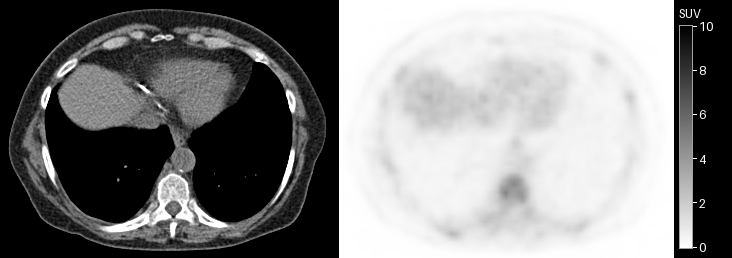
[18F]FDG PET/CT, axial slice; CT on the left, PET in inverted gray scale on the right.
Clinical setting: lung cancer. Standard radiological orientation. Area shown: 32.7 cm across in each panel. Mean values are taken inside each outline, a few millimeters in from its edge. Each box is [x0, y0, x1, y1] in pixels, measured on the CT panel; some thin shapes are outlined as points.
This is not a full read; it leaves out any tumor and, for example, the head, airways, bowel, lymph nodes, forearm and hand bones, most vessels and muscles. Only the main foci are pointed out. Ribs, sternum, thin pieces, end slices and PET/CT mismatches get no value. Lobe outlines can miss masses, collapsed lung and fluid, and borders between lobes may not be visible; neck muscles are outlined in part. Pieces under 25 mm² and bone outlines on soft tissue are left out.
Level of the lung bases and upper abdomen.
Structures:
Liver: [59, 65, 140, 129]; SUVmean 2.1
Left lower lobe: [189, 97, 291, 221]; SUVmean 0.5, well below the liver
Right lower lobe: [46, 88, 172, 221]; SUVmean 0.5, well below the liver
Left upper lobe: [239, 63, 285, 101]; SUVmean 0.5, well below the liver
Myocardium: [178, 65, 235, 127]; SUVmean 1.6, below the liver
Right atrium: [136, 90, 158, 110]
Left ventricle: [198, 82, 220, 109]
Right ventricle: [150, 59, 215, 99]; SUVmean 1.7, below the liver
Aorta: [170, 148, 195, 172]; SUVmean 1.5, below the liver
Inferior vena cava: [135, 113, 158, 129]; SUVmean 1.9, similar to the liver
Left deep back muscles: [178, 223, 217, 239]; SUVmean 1.2
Right deep back muscles: [136, 223, 168, 238]; SUVmean 1.5
Vertebrae (parts of two levels): [149, 174, 192, 224] and [170, 222, 175, 235]; SUVmean 3.8
Right ribs: [56, 62, 74, 76] and [41, 88, 49, 109] and [42, 146, 55, 184] and outline 154,202 156,202 156,207 140,226 126,230 103,229 104,227 122,225 141,216 151,208
Left ribs: [255, 53, 268, 64] and [286, 91, 294, 112] and [273, 151, 292, 201] and [189, 200, 225, 226]